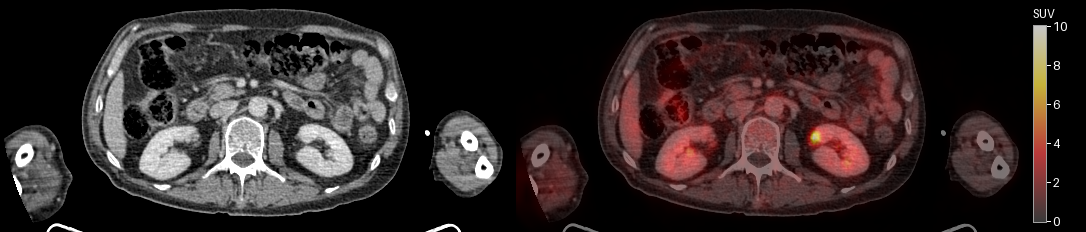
[18F]FDG PET/CT, transverse slice; left: CT; right: fused PET/CT.
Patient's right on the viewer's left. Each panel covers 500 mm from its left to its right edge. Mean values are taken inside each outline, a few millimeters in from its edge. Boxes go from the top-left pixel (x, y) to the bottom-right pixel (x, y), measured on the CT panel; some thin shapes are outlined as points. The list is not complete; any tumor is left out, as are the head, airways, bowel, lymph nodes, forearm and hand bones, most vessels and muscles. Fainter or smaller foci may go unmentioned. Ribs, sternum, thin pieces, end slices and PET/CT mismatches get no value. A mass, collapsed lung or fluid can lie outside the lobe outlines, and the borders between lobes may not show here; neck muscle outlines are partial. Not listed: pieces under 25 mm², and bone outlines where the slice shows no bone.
Abdomen.
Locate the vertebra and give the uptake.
Outline (240, 117) (248, 117) (262, 126) (260, 158) (283, 179) (265, 170) (255, 170) (243, 176) (241, 186) (240, 176) (228, 167) (206, 175) (226, 156) (228, 125); SUVmean about 1.7.
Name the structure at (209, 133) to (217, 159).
Right psoas.
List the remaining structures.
Left psoas: (268, 131) to (282, 162); SUVmean about 0.7
Left kidney: (297, 123) to (353, 176); SUVmean about 2.8
Right ribs: (97, 96) to (102, 110) and (107, 151) to (119, 167) and (154, 185) to (168, 189)
Right deep back muscles: (175, 177) to (237, 202); SUVmean about 0.8
Right kidney: (140, 126) to (197, 179); SUVmean about 2.6
Liver: (103, 73) to (125, 158); SUVmean about 2.0
Inferior vena cava: (209, 100) to (237, 116); SUVmean about 1.5
Aorta: (248, 97) to (267, 116); SUVmean about 1.7
Left deep back muscles: (246, 176) to (313, 206); SUVmean about 0.9
Pancreas: (211, 83) to (242, 99); SUVmean about 1.6
Left ribs: (388, 93) to (396, 99) and (389, 119) to (394, 133) and (371, 156) to (379, 169) and (326, 187) to (338, 191)
On PET there is increased uptake at (293, 130) to (305, 144) and (328, 157) to (335, 167), in or next to the left kidney (brightest of these: peak SUV 9.5 in this picture). On PET there is increased uptake at (170, 148) to (177, 156), in or next to the right kidney (peak SUV 4.6 in this picture).